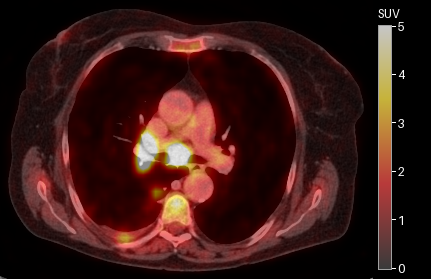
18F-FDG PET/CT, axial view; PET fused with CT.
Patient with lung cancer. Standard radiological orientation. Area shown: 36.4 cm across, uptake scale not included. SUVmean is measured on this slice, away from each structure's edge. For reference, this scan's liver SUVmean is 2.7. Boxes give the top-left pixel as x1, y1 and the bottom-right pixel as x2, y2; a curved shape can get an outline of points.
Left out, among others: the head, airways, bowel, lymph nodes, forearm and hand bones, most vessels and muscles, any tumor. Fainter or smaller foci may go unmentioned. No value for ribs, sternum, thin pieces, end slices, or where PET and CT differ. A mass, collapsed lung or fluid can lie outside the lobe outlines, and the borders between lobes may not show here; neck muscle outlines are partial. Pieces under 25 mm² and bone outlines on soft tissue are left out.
Chest.
Outlined structures:
Lower lobe of the left lung: x1=194 y1=170 x2=272 y2=243; mean SUV 0.5, well below the liver
Lower lobe of the right lung: outline 159,168 181,169 184,174 173,178 169,186 161,183 151,189 154,200 150,209 158,212 141,231 133,235 125,231 111,234 90,217 87,211 127,204; mean SUV 1.0, well below the liver
Upper lobe of the left lung: x1=191 y1=51 x2=293 y2=209; mean SUV 0.4, well below the liver
Upper lobe of the right lung: x1=68 y1=60 x2=177 y2=210; mean SUV 0.5, well below the liver
Aorta: x1=159 y1=90 x2=192 y2=124 and x1=184 y1=171 x2=213 y2=201; mean SUV 1.8, below the liver
Pulmonary artery: outline 201,102 207,102 212,108 210,143 230,159 232,164 227,170 217,169 187,137 174,138 160,149 151,147 156,139 178,135; mean SUV 1.9, below the liver
Left paraspinal muscles: x1=181 y1=241 x2=209 y2=257; mean SUV 1.0
Right paraspinal muscles: x1=142 y1=239 x2=169 y2=254; mean SUV 1.4
Left scapula: x1=277 y1=190 x2=321 y2=234
Right scapula: x1=37 y1=182 x2=74 y2=232
Sternum: x1=169 y1=37 x2=204 y2=51
Vertebra: x1=162 y1=195 x2=190 y2=224 and x1=161 y1=232 x2=190 y2=246; mean SUV 3.5
Right ribs: x1=85 y1=50 x2=113 y2=75 and x1=62 y1=135 x2=67 y2=166 and x1=70 y1=185 x2=83 y2=218 and x1=121 y1=219 x2=162 y2=247
Left ribs: x1=251 y1=51 x2=295 y2=115 and x1=287 y1=164 x2=295 y2=194 and x1=247 y1=221 x2=272 y2=246 and x1=189 y1=222 x2=195 y2=234
A focus of increased uptake lies in the chest, near the midline, next to the pulmonary artery and the lower lobe of the right lung, at x1=166 y1=143 x2=191 y2=165; peak above the display maximum of SUV 5. A focus of increased uptake lies in the right lung field, in or next to the upper lobe of the right lung, at x1=136 y1=131 x2=157 y2=170; peak above the display maximum of SUV 5.